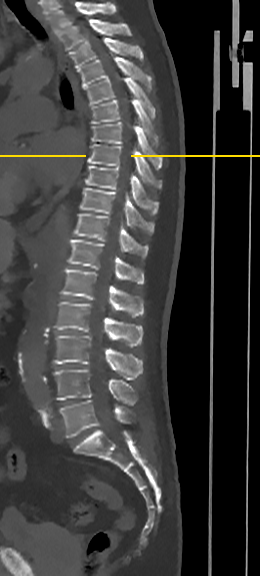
The yellow line on this side view shows where the following axial slice lies.
Level: T8.
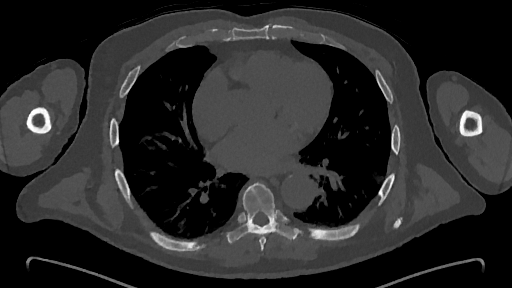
Transverse CT slice, bone window.
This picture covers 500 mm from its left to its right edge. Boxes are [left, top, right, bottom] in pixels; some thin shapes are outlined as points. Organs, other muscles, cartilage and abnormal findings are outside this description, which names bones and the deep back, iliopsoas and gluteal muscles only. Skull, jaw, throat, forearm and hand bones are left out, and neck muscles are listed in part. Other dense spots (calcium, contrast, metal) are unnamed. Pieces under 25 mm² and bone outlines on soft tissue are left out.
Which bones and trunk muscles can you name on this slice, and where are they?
[{"structure": "part of T7", "location": "[259, 238, 264, 252]"}, {"structure": "T8 vertebra", "location": "outline 255,183 271,190 274,220 294,230 294,238 277,231 266,234 245,232 234,242 229,242 229,233 247,223 242,195"}, {"structure": "left 4th rib", "location": "[321, 35, 344, 47]"}, {"structure": "left 5th rib", "location": "[375, 68, 391, 101]"}, {"structure": "left 6th rib", "location": "[392, 124, 399, 154]"}, {"structure": "left 7th rib", "location": "[380, 171, 394, 203]"}, {"structure": "left 8th rib", "location": "outline 278,211 292,225 304,229 337,230 358,222 360,227 350,237 337,240 313,238 297,233 282,222 277,216"}, {"structure": "right 4th rib", "location": "[169, 36, 185, 49]"}, {"structure": "right 5th rib", "location": "[120, 64, 140, 95]"}, {"structure": "right 6th rib", "location": "[109, 116, 117, 146]"}, {"structure": "right 7th rib", "location": "[114, 168, 131, 206]"}, {"structure": "right 8th rib", "location": "outline 147,230 174,241 211,242 198,249 177,251 161,246 and [237, 213, 244, 223]"}, {"structure": "sternum", "location": "[231, 25, 269, 39]"}, {"structure": "left humerus", "location": "[459, 110, 483, 137]"}, {"structure": "right humerus", "location": "[26, 107, 51, 134]"}, {"structure": "left deep back muscles", "location": "[268, 235, 311, 255]"}, {"structure": "right deep back muscles", "location": "[212, 235, 257, 258]"}]